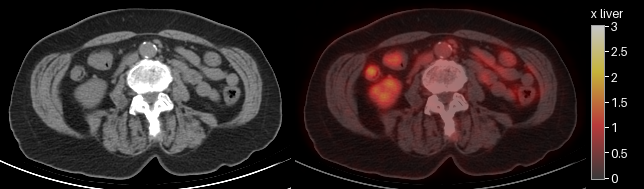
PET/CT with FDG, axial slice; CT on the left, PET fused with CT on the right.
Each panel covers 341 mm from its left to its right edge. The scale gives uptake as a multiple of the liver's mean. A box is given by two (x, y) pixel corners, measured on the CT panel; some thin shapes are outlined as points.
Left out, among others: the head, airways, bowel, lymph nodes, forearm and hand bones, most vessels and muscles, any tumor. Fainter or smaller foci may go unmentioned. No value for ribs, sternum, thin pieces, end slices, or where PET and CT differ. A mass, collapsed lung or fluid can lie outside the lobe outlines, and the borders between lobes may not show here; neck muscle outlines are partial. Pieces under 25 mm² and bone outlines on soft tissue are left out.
Abdominal level.
Right kidney, (75, 79)-(106, 106), about 1.3 x liver. Aorta (139, 42)-(156, 56): about 0.7 x liver. IVC at (128, 53)-(137, 63). The left paraspinal muscles are at (161, 111)-(202, 151), about 0.3 x liver. Right paraspinal muscles, (102, 115)-(147, 153), about 0.3 x liver. The left psoas muscle is at (174, 75)-(187, 100). The right psoas muscle is at (110, 78)-(123, 104), about 0.3 x liver. Vertebrae (parts of two levels), (127, 61)-(170, 92) and (158, 93)-(172, 109) and (129, 95)-(141, 114) and outline (141, 101) (147, 105) (151, 113) (154, 112) (158, 101) (167, 107) (156, 117) (158, 131) (154, 134) (150, 132) (150, 122) (146, 115) (136, 109), about 0.5 x liver.